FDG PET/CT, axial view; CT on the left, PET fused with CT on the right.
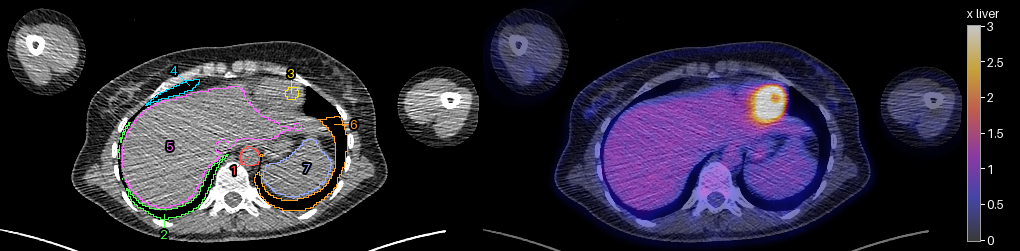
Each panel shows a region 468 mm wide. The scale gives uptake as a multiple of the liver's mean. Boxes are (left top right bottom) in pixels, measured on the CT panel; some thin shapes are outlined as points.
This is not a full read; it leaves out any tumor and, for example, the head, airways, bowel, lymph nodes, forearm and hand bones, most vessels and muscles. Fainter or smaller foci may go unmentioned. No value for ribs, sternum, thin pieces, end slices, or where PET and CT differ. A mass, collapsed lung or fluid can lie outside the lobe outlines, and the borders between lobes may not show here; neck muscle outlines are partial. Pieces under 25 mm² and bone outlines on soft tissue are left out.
Lower chest and upper abdomen.
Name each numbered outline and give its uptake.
1: aorta, mean uptake 0.9 times the liver's
2: right lower lobe
3: left ventricle
4: right middle lobe
5: liver, here 1.0 times the whole liver's mean
6: left lower lobe
7: spleen, mean uptake 0.9 times the liver's
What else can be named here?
Left upper lobe: (305 88 339 118)
Stomach: (275 143 284 148)
Myocardium: (278 84 301 108); peak over 3 x liver, where the scale ends
Right ventricle: (253 78 283 103); mean uptake 1.4 times the liver's
Inferior vena cava: (216 140 228 151)
Left deep back muscles: (238 210 287 229); mean uptake 0.3 times the liver's
Right deep back muscles: (184 212 230 229); mean uptake 0.3 times the liver's
Left humerus: (440 92 460 108); mean uptake 0.2 times the liver's
Right humerus: (26 35 44 55); mean uptake 0.2 times the liver's
Vertebra: (210 163 258 216); mean uptake 0.9 times the liver's
Right ribs: (151 84 166 97) and (118 118 126 131) and (113 143 117 157) and (114 166 118 179) and (200 191 215 208) and (122 192 137 211) and (155 220 172 226)
Left ribs: (290 72 309 85) and (338 107 346 119) and (348 135 352 148) and (344 157 349 171) and (330 181 341 199) and (250 189 269 207) and (298 210 315 219)